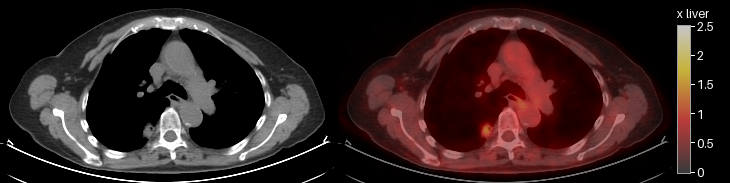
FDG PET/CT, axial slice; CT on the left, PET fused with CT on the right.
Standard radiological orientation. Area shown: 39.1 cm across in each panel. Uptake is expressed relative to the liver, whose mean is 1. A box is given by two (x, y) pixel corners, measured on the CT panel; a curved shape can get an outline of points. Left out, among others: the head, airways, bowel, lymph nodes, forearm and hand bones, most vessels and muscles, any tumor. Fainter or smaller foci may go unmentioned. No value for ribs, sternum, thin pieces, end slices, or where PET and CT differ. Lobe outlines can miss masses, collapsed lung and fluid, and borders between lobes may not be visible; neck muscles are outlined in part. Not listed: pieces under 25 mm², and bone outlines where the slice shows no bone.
The slice passes through the chest.
| Structure | Location | Uptake |
|---|---|---|
| left lower lobe | (189, 114)-(253, 148) | mean uptake 0.3 times the liver's |
| right lower lobe | outline (163, 99) (167, 99) (168, 104) (160, 112) (154, 125) (144, 132) (144, 144) (139, 148) (116, 150) (97, 139) (97, 136) (139, 118) | mean uptake 0.3 times the liver's |
| left upper lobe | (181, 30)-(264, 126) | mean uptake 0.3 times the liver's |
| right upper lobe | (87, 28)-(169, 136) | mean uptake 0.3 times the liver's |
| aorta | (164, 41)-(191, 72) and (179, 101)-(203, 127) | mean uptake 0.8 times the liver's |
| pulmonary artery | (189, 77)-(211, 109) | mean uptake 0.8 times the liver's |
| left deep back muscles | (176, 149)-(197, 160) | - |
| right deep back muscles | (144, 147)-(168, 160) | - |
| left scapula | (240, 114)-(285, 159) | - |
| right scapula | outline (54, 109) (63, 112) (64, 124) (68, 132) (83, 147) (98, 157) (99, 164) (85, 160) (84, 151) (68, 135) (61, 118) (54, 114) | - |
| sternum | (157, 18)-(181, 29) | - |
| vertebrae (parts of two levels) | (149, 109)-(188, 149) and (170, 150)-(174, 158) | - |
| right ribs | (82, 94)-(87, 110) and (81, 120)-(87, 131) and (89, 137)-(96, 146) and (104, 150)-(125, 158) | - |
| left ribs | (256, 71)-(264, 85) and (265, 93)-(269, 105) and (256, 116)-(264, 129) and (228, 138)-(248, 154) | - |